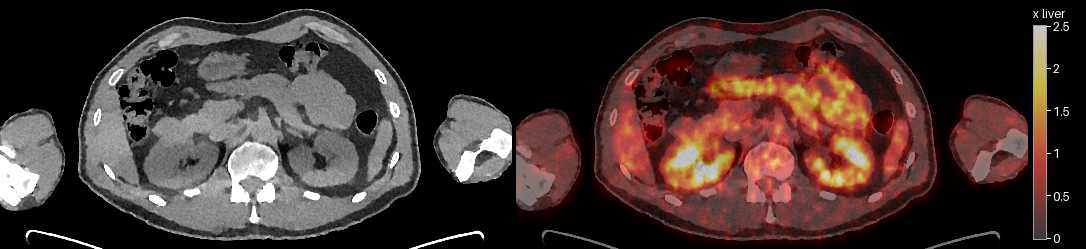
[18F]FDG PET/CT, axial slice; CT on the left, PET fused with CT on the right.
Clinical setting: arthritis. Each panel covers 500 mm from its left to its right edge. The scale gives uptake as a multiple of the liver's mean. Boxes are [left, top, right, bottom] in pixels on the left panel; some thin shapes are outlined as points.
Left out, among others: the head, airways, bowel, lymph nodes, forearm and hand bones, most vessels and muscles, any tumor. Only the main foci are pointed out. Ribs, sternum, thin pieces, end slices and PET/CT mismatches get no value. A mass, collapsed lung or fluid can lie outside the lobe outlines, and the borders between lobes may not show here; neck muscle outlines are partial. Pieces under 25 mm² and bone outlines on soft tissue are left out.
Abdominal level.
Anatomy and uptake:
Left adrenal gland: [285, 127, 300, 135]
Left kidney: [288, 131, 358, 186]; mean uptake 1.7 times the liver's
Right kidney: [144, 141, 217, 187]; mean uptake 1.9 times the liver's
Liver: [98, 92, 137, 181]; here 0.9 times the whole liver's mean
Pancreas: [193, 99, 237, 130] and [273, 99, 306, 127]; mean uptake 0.9 times the liver's
Spleen: [370, 121, 392, 177]
Stomach: [199, 53, 243, 77]
Aorta: [250, 119, 275, 141]; mean uptake 1.0 times the liver's
Inferior vena cava: [209, 122, 235, 141]; mean uptake 0.8 times the liver's
Left deep back muscles: [263, 193, 342, 225]; mean uptake 0.3 times the liver's
Right deep back muscles: [169, 194, 247, 225]; mean uptake 0.3 times the liver's
Right psoas: [217, 166, 227, 179]
Left humerus: [457, 128, 511, 180]; mean uptake 0.2 times the liver's
Right humerus: [0, 156, 37, 197]; mean uptake 0.2 times the liver's
Vertebrae (parts of two levels): [229, 142, 277, 203] and [264, 182, 275, 201] and [258, 190, 269, 201] and [238, 193, 248, 201] and [252, 210, 257, 221]; mean uptake 1.0 times the liver's
Right ribs: [109, 69, 122, 84] and [94, 108, 100, 124] and [104, 165, 114, 178] and [183, 189, 201, 196] and [149, 196, 165, 204]
Left ribs: [375, 69, 385, 82] and [389, 102, 399, 116] and [391, 153, 397, 167] and [302, 191, 319, 199] and [352, 192, 365, 202]
On PET there is increased uptake at [306, 171, 312, 179], [320, 174, 326, 183] and [322, 140, 351, 166], in or next to the left kidney (highest among them: peak over 2.5 x liver, where the scale ends). On PET there is increased uptake at [154, 145, 182, 167] and [178, 157, 206, 183], in or next to the right kidney (brightest of these: peak over 2.5 x liver, where the scale ends).